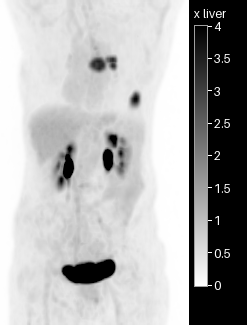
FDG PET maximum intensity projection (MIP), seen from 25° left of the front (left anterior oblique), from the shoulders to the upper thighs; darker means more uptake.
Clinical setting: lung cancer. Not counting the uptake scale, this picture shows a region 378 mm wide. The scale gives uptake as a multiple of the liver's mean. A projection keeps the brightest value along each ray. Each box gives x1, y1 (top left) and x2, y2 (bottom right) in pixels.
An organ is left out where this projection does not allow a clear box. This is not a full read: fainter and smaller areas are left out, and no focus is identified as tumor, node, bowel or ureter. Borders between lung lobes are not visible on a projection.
[{"structure": "liver", "location": "x1=28 y1=109 x2=101 y2=165", "uptake": "projected value about 1.1 x the liver's mean"}, {"structure": "left kidney", "location": "x1=98 y1=129 x2=134 y2=180", "uptake": "peak above 4 times the liver's mean, the top of the scale"}, {"structure": "right kidney", "location": "x1=47 y1=137 x2=80 y2=198", "uptake": "peak above 4 times the liver's mean, the top of the scale"}, {"structure": "urinary bladder", "location": "x1=60 y1=259 x2=117 y2=285", "uptake": "peak above 4 times the liver's mean, the top of the scale"}]
There is a focus of increased uptake in the left lung field, in or next to the left lower lobe (peak uptake 3.9 times the liver's mean), at x1=128 y1=92 x2=141 y2=108. Increased uptake in the chest, left of the midline covers x1=86 y1=54 x2=117 y2=73 (peak uptake 3.5 times the liver's mean).